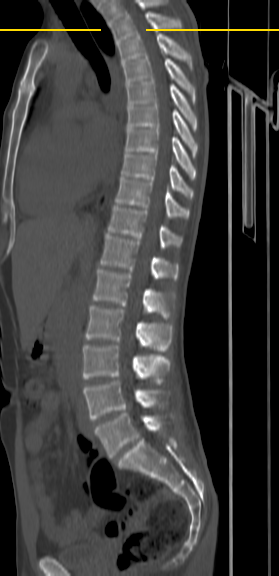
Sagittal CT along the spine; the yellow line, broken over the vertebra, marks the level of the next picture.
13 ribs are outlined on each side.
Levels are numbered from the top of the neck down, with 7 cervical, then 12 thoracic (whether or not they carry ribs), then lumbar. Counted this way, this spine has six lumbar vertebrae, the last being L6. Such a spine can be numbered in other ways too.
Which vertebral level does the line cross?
The line crosses the T4 vertebral body.
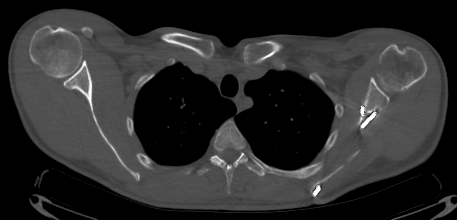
Transverse CT slice, bone window.
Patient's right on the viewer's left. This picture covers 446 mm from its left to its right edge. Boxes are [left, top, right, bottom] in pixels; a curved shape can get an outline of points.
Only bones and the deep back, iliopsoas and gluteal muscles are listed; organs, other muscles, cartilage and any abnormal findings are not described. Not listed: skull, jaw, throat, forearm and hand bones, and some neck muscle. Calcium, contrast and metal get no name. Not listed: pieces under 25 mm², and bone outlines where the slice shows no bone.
The T4 vertebra is at [214, 120, 244, 149] and [210, 158, 237, 191]. Part of T5 at [234, 154, 247, 164] and [249, 165, 262, 174] and [212, 156, 224, 162]. The left 1st rib is at [279, 64, 285, 69]. The left 2nd rib is at [310, 75, 324, 88]. Left 3rd rib at [335, 105, 342, 117]. The left 4th rib is at [325, 132, 336, 150]. The left 5th rib is at outline 248,152 273,169 294,171 316,164 320,166 306,177 279,175 266,172 255,164. Right 1st rib: [164, 57, 176, 65]. Right 2nd rib at [135, 75, 152, 90]. Right 3rd rib at [127, 118, 133, 135]. Right 4th rib at [137, 154, 153, 168]. Left clavicle at [243, 41, 281, 63]. The right clavicle is at [161, 32, 212, 58]. Left humerus: [377, 44, 427, 92]. The right humerus is at [30, 26, 82, 78]. Left scapula at [357, 78, 389, 129] and [312, 166, 342, 195]. Right scapula at outline 82,60 91,75 93,110 99,126 124,163 139,174 138,179 122,165 102,137 87,101 63,83 and [82, 27, 91, 36]. Left deep back muscles at [234, 169, 266, 192]. The right deep back muscles are at [193, 167, 224, 192].